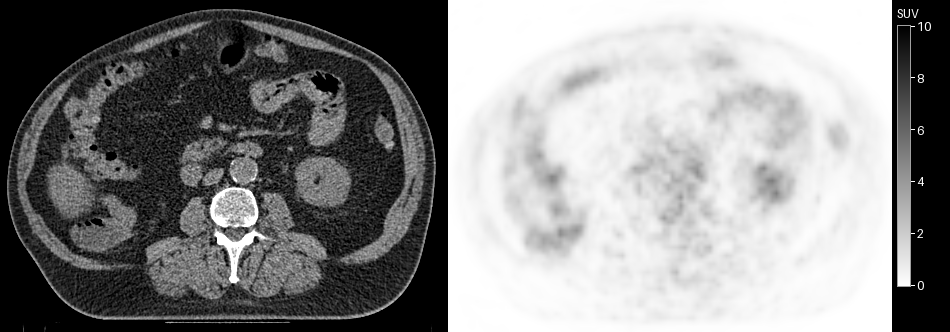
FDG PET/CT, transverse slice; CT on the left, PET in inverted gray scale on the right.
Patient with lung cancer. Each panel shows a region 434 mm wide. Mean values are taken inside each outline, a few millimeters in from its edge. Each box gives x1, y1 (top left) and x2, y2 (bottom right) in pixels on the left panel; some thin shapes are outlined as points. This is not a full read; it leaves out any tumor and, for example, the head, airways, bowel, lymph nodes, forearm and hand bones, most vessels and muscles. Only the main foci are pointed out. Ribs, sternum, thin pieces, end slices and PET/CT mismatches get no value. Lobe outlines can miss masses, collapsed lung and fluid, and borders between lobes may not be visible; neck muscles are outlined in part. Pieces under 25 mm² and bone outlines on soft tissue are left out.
The slice passes through the abdomen.
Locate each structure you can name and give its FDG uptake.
On this slice:
Left kidney: x1=295 y1=157 x2=350 y2=205; mean SUV 2.7
Liver: x1=48 y1=165 x2=93 y2=216
Pancreas: x1=201 y1=139 x2=225 y2=156
Stomach with its contents: x1=218 y1=40 x2=248 y2=70; mean SUV 0.7
Aorta: x1=229 y1=157 x2=257 y2=182; mean SUV 3.0
IVC: x1=203 y1=169 x2=222 y2=185
Left paraspinal muscles: x1=243 y1=245 x2=314 y2=295; mean SUV 0.9
Right paraspinal muscles: x1=154 y1=248 x2=228 y2=295; mean SUV 0.7
Left psoas muscle: x1=263 y1=192 x2=291 y2=231; mean SUV 0.8
Right psoas muscle: x1=181 y1=199 x2=205 y2=234; mean SUV 0.9
Vertebra: x1=211 y1=188 x2=257 y2=227 and outline 217,232 234,243 251,232 262,235 261,238 254,234 250,244 245,244 240,249 236,262 237,279 234,282 229,279 231,257 226,246 218,244; mean SUV 2.2
Increased uptake in or close to the left kidney lies at x1=318 y1=178 x2=327 y2=185 and x1=325 y1=190 x2=330 y2=196; brightest of these: SUV up to 5.0 here.
There is also increased uptake at x1=101 y1=175 x2=107 y2=181 (SUV up to 4.6 here).